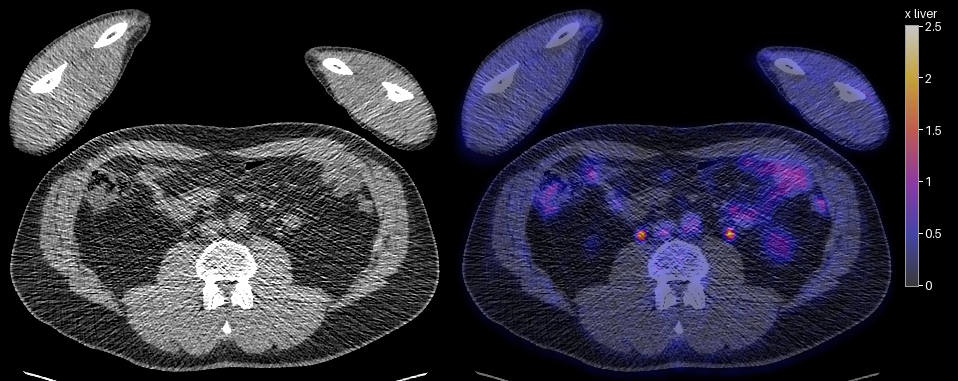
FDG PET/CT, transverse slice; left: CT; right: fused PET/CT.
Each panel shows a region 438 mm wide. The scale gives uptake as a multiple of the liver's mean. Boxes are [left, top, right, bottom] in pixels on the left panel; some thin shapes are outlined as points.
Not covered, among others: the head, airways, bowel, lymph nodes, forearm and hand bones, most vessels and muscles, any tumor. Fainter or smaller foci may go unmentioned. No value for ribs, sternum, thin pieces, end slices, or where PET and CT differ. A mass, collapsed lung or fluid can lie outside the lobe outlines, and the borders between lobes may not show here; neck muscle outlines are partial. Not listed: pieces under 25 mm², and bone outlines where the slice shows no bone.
Abdomen.
Aorta [228, 212, 248, 232]: mean uptake 0.6 times the liver's. The inferior vena cava is at [200, 219, 224, 235], mean uptake 0.5 times the liver's. Left deep back muscles, [234, 299, 317, 349], mean uptake 0.1 times the liver's. Right deep back muscles, [133, 304, 221, 352], mean uptake 0.1 times the liver's. Left psoas [250, 239, 289, 286]: mean uptake 0.1 times the liver's. Right psoas [159, 242, 197, 295]: mean uptake 0.1 times the liver's. The vertebrae (parts of two levels) are at [198, 239, 255, 309] and [231, 293, 244, 306] and [213, 294, 223, 306] and [224, 324, 230, 332], mean uptake 0.4 times the liver's.